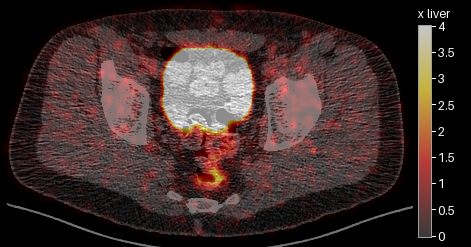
FDG PET/CT, axial slice; PET fused with CT.
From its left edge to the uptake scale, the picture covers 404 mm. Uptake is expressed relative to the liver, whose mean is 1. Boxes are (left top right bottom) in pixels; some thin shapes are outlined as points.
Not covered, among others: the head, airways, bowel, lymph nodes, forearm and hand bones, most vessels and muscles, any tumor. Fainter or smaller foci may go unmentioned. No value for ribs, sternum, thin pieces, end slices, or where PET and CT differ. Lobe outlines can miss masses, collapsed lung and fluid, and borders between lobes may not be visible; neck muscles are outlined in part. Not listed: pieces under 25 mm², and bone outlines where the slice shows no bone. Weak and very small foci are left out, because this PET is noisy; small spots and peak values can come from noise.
The slice passes through the pelvis.
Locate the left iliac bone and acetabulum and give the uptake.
At (264 73 320 151); about 0.4 x liver.
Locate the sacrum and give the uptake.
At (187 198 221 212) and (224 195 238 203) and (167 192 181 200); about 0.3 x liver.
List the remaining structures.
Left iliopsoas muscle: (278 42 321 77); about 0.4 x liver
Left gluteus minimus: outline 332,67 337,69 340,89 337,114 329,128 315,142 309,143 323,111; about 0.3 x liver
Right gluteus medius: (44 50 89 140); about 0.4 x liver
Right external iliac vein: (147 59 161 77)
Left external iliac artery: (275 55 286 65)
Right gluteus minimus: (75 55 109 131); about 0.3 x liver
Left gluteus maximus: outline 373,129 374,157 371,165 358,177 303,192 261,211 242,211 242,201 256,184 295,164 325,158 345,149; about 0.2 x liver
Right gluteus maximus: outline 45,124 90,149 128,161 160,187 169,201 169,208 155,211 108,186 53,168 41,154; about 0.2 x liver
Left external iliac or femoral vein: (262 59 277 75)
Right iliopsoas muscle: (102 33 145 81); about 0.4 x liver
Left gluteus medius: (319 62 374 154); about 0.3 x liver
Right external iliac artery: (139 55 149 63)
Right iliac bone and acetabulum: (101 59 148 145); about 0.5 x liver
Further areas of uptake in the abdomen or pelvis: (162 46 253 134) and (208 168 224 184); highest among them: peak above the display maximum of 4 x liver.